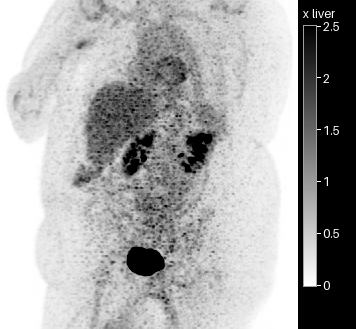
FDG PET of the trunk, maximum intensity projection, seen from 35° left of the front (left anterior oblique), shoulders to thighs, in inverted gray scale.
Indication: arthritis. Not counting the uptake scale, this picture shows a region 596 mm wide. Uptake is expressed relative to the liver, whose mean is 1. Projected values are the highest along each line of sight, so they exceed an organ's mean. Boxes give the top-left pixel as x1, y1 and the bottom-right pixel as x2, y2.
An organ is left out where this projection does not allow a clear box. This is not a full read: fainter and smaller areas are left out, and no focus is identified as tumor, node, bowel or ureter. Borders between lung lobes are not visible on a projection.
Liver x1=80 y1=80 x2=170 y2=168: projected value about 1.5 x the liver's mean. Left kidney, x1=173 y1=124 x2=217 y2=177, peak above 2.5 times the liver's mean, the top of the scale. Right kidney x1=116 y1=123 x2=159 y2=179: peak above 2.5 times the liver's mean, the top of the scale. Urinary bladder, x1=123 y1=241 x2=165 y2=276, peak above 2.5 times the liver's mean, the top of the scale.
A focus of increased uptake lies over the left upper lobe, at x1=180 y1=72 x2=186 y2=81; peak above 2.5 times the liver's mean, the top of the scale. Focal uptake in the chest, right of the midline, at x1=76 y1=40 x2=87 y2=49: peak uptake 1.8 times the liver's mean.